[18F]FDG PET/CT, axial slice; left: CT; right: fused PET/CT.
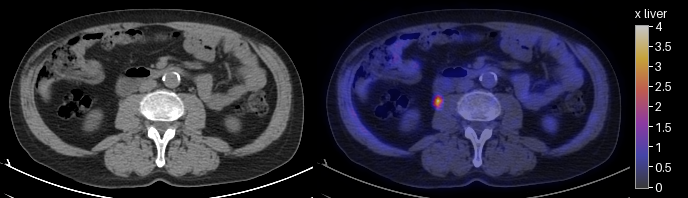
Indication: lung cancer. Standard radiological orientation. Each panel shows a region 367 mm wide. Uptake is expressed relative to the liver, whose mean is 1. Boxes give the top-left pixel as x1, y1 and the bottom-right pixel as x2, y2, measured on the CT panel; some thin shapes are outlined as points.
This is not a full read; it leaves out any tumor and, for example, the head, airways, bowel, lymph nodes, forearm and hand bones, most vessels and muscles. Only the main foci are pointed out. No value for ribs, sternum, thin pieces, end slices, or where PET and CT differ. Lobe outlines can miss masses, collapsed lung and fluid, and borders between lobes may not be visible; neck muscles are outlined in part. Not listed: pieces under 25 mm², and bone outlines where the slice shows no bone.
Abdomen.
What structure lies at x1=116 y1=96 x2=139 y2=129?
Right psoas, mean uptake 0.4 times the liver's outside the focus.
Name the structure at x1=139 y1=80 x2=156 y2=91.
Inferior vena cava.
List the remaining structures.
Aorta: x1=163 y1=71 x2=179 y2=87; mean uptake 0.7 times the liver's
Left kidney: x1=226 y1=117 x2=239 y2=130
Vertebra: x1=141 y1=91 x2=183 y2=120 and outline 151,128 161,139 167,130 174,131 173,136 164,147 164,163 161,166 158,166 156,162 158,156 156,143 148,135; mean uptake 0.5 times the liver's
Right kidney: x1=85 y1=109 x2=102 y2=129
Left deep back muscles: x1=167 y1=139 x2=215 y2=174; mean uptake 0.3 times the liver's
Left psoas: x1=184 y1=95 x2=204 y2=130; mean uptake 0.3 times the liver's
Right deep back muscles: x1=106 y1=139 x2=154 y2=174; mean uptake 0.4 times the liver's
Liver: x1=39 y1=81 x2=48 y2=98
A focus of increased uptake lies over the right psoas, at x1=117 y1=97 x2=124 y2=105; peak uptake 3.7 times the liver's mean.